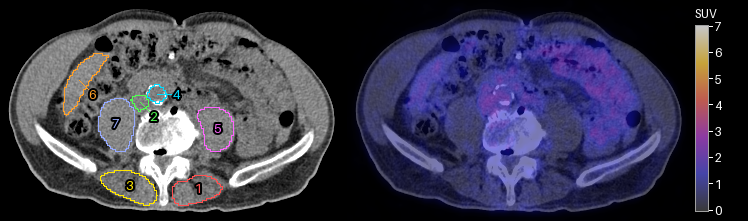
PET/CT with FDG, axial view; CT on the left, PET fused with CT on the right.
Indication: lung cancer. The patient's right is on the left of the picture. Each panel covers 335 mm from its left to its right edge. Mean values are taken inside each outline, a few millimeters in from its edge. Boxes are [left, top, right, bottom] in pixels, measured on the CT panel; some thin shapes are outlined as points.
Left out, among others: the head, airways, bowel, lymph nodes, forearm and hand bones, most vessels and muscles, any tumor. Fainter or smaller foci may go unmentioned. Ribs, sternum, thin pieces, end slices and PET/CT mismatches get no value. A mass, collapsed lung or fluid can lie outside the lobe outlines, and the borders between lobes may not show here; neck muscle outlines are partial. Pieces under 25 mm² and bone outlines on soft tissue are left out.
Level of the iliac crests.
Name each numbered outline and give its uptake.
1: left deep back muscles, SUVmean about 0.7
2: inferior vena cava
3: right deep back muscles, SUVmean about 0.7
4: aorta, SUVmean about 1.8
5: left psoas, SUVmean about 0.6
6: liver, SUVmean about 1.6
7: right psoas, SUVmean about 0.7
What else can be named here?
Left ilium: outline 311,130 313,141 299,157 261,172 243,185 229,185 229,179 237,170 290,149; SUVmean about 0.9
Right ilium: outline 35,121 67,149 89,159 96,171 84,171 55,154 38,134; SUVmean about 0.7
Vertebrae (parts of two levels): [135, 110, 199, 155] and [138, 155, 153, 172] and [174, 156, 189, 177] and [146, 162, 182, 205]; SUVmean about 1.2